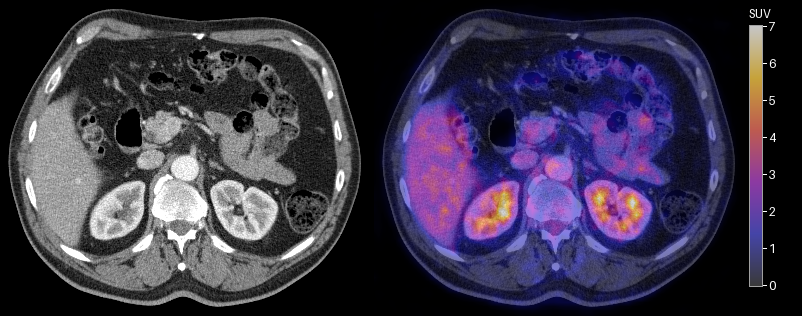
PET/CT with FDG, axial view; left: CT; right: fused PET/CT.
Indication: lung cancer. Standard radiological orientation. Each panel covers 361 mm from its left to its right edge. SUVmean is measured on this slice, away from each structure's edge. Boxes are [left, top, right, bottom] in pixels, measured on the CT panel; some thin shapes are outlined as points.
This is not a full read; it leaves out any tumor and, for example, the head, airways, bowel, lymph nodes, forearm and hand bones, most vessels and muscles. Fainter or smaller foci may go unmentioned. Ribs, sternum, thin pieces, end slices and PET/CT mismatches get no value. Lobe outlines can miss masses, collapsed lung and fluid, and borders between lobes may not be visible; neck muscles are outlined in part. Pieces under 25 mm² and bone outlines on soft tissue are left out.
Abdominal level.
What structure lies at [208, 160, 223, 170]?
Left adrenal gland.
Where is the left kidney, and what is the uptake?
At [210, 180, 276, 239]; SUVmean about 3.9, above the liver.
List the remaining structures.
Right deep back muscles: [100, 245, 175, 285]; SUVmean about 0.7
Left ribs: [334, 122, 341, 141] and [336, 171, 343, 190] and [211, 235, 232, 251] and [281, 239, 312, 259]
Pancreas: [145, 111, 173, 142]; SUVmean about 2.0, below the liver
Portal and splenic vein: [159, 117, 181, 141]
Liver: [31, 88, 104, 247]; SUVmean about 2.8
Left deep back muscles: [187, 243, 261, 287]; SUVmean about 0.7
Right ribs: [45, 72, 59, 91] and [30, 122, 35, 142] and [27, 180, 36, 208] and [134, 233, 152, 250] and [62, 246, 90, 261]
Vertebrae (parts of two levels): [153, 182, 206, 225] and [167, 229, 196, 251] and [179, 263, 184, 270]; SUVmean about 2.0
Right kidney: [91, 182, 144, 239]; SUVmean about 4.0, above the liver
Inferior vena cava: [137, 149, 164, 168]; SUVmean about 2.5, similar to the liver
Aorta: [171, 155, 198, 181]; SUVmean about 2.6, similar to the liver
Increased uptake in or close to the left kidney lies at [218, 189, 233, 220], [245, 222, 253, 229] and [252, 194, 267, 220]; highest among them: peak over SUV 7, where the scale ends. On PET there is increased uptake at [102, 191, 137, 227], in or next to the right kidney (peak over SUV 7, where the scale ends).